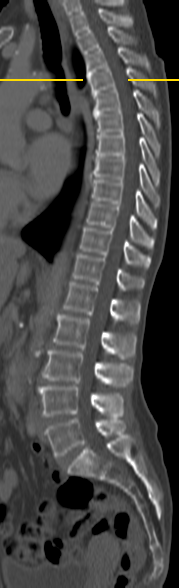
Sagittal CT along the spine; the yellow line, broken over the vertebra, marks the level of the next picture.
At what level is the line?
Level: T4.
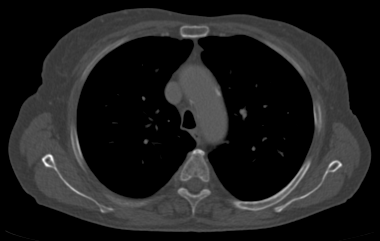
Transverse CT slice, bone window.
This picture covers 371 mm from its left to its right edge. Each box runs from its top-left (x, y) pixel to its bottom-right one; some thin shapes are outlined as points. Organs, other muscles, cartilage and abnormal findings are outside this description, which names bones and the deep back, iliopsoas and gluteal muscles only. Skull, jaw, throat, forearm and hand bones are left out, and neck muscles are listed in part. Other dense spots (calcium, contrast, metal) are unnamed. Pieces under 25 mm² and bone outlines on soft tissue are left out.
Structures:
- T4 vertebra: (179, 150) to (209, 182) and (176, 189) to (211, 212)
- Left 3rd rib: (268, 42) to (304, 77)
- Left 4th rib: (314, 104) to (321, 131)
- Left 5th rib: outline (308, 161) (310, 163) (304, 175) (276, 203) (260, 209) (240, 208) (234, 203) (262, 201) (276, 195)
- Right 3rd rib: (81, 39) to (125, 80)
- Right 4th rib: (71, 127) to (85, 171)
- Right 5th rib: (125, 202) to (144, 204)
- Sternum: (180, 26) to (208, 38)
- Left scapula: outline (333, 160) (339, 161) (340, 167) (329, 172) (315, 190) (303, 198) (292, 201) (280, 211) (274, 209) (276, 206) (312, 190) (320, 182) (327, 166)
- Right scapula: outline (47, 154) (52, 155) (59, 172) (71, 186) (99, 204) (113, 209) (103, 212) (95, 202) (72, 190) (53, 168) (44, 165) (42, 158)
- Left deep back muscles: (198, 198) to (227, 217)
- Right deep back muscles: (158, 196) to (188, 217)